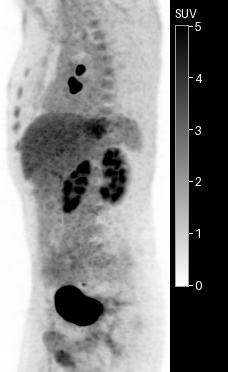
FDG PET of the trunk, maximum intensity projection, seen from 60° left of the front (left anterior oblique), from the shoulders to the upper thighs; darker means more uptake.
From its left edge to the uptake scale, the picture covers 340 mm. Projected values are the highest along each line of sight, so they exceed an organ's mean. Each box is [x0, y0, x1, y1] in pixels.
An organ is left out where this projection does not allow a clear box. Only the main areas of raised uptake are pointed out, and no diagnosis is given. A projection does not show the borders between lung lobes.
Organs that stand out:
Liver: [16, 111, 108, 194]; projected value about SUV 3.3
Spleen: [101, 114, 143, 156]; projected value about SUV 2.3
Left kidney: [93, 143, 131, 206]; peak above SUV 5, the top of the scale
Right kidney: [54, 157, 94, 216]; peak above SUV 5, the top of the scale
Urinary bladder: [53, 284, 104, 327]; peak above SUV 5, the top of the scale
Focal uptake in the right lung field, in or next to the right middle lobe, at [67, 76, 83, 94]: peak above SUV 5, the top of the scale. There is a focus of increased uptake in the right lung field, in or next to the right upper lobe (peak above SUV 5, the top of the scale), at [75, 64, 84, 76].